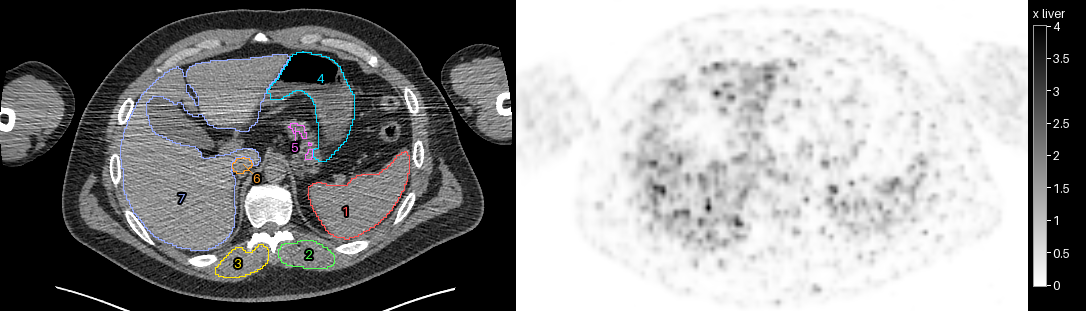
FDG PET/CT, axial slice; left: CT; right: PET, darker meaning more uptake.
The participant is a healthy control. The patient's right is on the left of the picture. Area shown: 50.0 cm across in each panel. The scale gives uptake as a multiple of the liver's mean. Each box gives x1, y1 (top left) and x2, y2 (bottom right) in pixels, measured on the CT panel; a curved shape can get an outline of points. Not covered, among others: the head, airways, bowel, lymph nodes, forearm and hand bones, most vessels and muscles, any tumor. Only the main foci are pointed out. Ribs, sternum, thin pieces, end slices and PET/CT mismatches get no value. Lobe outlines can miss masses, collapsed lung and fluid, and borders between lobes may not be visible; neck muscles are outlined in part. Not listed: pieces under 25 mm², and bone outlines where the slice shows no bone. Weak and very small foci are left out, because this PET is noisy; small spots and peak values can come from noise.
Abdominal level.
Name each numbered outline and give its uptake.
1: spleen, about 0.8 x liver
2: left paraspinal muscles, about 0.1 x liver
3: right paraspinal muscles, about 0.2 x liver
4: stomach with its contents, about 0.3 x liver
5: pancreas
6: IVC, about 0.9 x liver
7: liver, here 1.0 times the whole liver's mean
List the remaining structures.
Right adrenal: x1=235 y1=175 x2=241 y2=205
Gallbladder: x1=147 y1=97 x2=209 y2=147; about 0.2 x liver
Aorta: x1=264 y1=162 x2=286 y2=182; about 0.6 x liver
Portal or splenic vein: x1=218 y1=142 x2=238 y2=154
Left humerus: x1=496 y1=92 x2=511 y2=115; about 0.3 x liver
Right humerus: x1=0 y1=108 x2=15 y2=131; about 0.3 x liver
Vertebra: x1=244 y1=187 x2=291 y2=226 and x1=249 y1=232 x2=291 y2=251; about 0.6 x liver
Right ribs: x1=118 y1=98 x2=133 y2=122 and x1=111 y1=153 x2=119 y2=183 and x1=126 y1=210 x2=153 y2=243 and x1=189 y1=255 x2=214 y2=265
Left ribs: x1=405 y1=89 x2=417 y2=112 and x1=414 y1=141 x2=424 y2=166 and x1=395 y1=192 x2=414 y2=222 and x1=337 y1=241 x2=367 y2=252